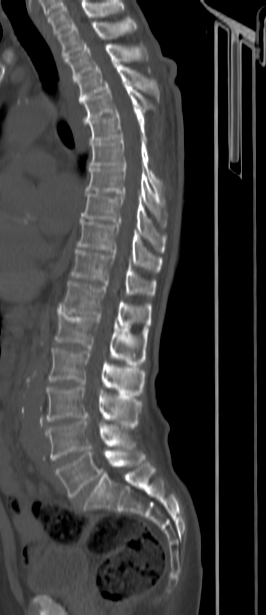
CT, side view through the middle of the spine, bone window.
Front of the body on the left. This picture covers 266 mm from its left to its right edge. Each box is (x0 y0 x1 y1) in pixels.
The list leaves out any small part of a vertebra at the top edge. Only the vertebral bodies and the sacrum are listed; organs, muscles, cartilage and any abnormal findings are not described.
Vertebral bodies, top to bottom:
C7: (42 0 53 10) (cut by the top edge)
T1: (50 11 71 31)
T2: (60 30 83 52)
T3: (67 51 95 75)
T4: (78 72 107 97)
T5: (83 93 114 117)
T6: (90 118 121 139)
T7: (92 143 124 165)
T8: (90 168 125 193)
T9: (85 194 122 221)
T10: (80 222 117 251)
T11: (73 253 112 281)
T12: (63 284 104 314)
L1: (57 315 98 344)
L2: (50 348 89 381)
L3: (48 388 85 417)
L4: (49 421 88 457)
L5: (59 455 98 495)
Sacrum and coccyx: (84 469 184 589)